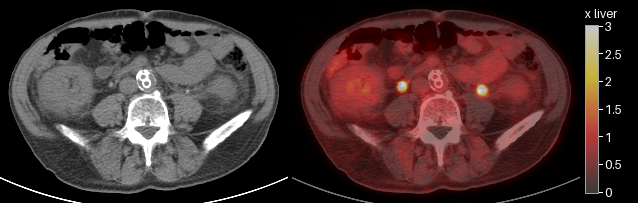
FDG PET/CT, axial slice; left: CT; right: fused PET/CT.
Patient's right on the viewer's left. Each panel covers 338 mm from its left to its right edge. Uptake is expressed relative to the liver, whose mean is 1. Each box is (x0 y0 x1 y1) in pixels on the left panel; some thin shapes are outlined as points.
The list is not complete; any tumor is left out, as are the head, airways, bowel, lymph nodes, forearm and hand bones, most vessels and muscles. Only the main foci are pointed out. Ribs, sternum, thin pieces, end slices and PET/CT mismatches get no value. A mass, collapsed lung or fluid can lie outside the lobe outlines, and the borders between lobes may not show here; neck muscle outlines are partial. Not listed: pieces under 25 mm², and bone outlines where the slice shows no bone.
Lower abdomen, at the iliac crests.
Structures:
- Left kidney: (213 77 233 96)
- Right kidney: (39 65 91 109); about 1.0 x liver
- Aorta: (138 70 151 87)
- IVC: (120 77 137 92); about 0.8 x liver
- Left paraspinal muscles: (154 141 203 179); about 0.5 x liver
- Right paraspinal muscles: (92 141 143 182); about 0.6 x liver
- Left psoas muscle: (172 93 199 123); about 0.3 x liver
- Right psoas muscle: (93 95 122 125); about 0.5 x liver
- Left iliac bone: outline 247,111 250,112 241,125 207,150 204,143 213,132; about 0.5 x liver
- Right iliac bone: (61 126 85 145)
- Vertebra: (114 95 172 165); about 0.8 x liver
Further areas of uptake in the abdomen or pelvis: (185 85 194 94) and (106 81 114 90); highest among them: peak above the display maximum of 3 x liver.